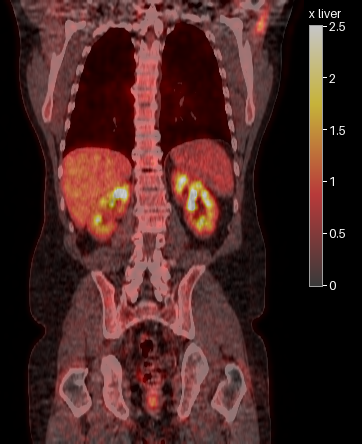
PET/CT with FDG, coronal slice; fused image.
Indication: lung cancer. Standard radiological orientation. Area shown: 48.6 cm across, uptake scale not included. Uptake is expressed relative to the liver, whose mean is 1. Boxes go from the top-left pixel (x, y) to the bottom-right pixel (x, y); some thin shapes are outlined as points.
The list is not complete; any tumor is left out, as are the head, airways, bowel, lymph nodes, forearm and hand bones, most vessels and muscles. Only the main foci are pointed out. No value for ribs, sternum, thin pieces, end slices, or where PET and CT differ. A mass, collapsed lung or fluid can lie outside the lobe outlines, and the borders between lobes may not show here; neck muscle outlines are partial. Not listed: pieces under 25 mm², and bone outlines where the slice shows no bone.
The plane lies in the back part of the trunk.
[{"structure": "left kidney", "location": "(171, 172) to (217, 240)", "uptake": "mean uptake 1.5 times the liver's"}, {"structure": "right kidney", "location": "(87, 184) to (129, 240)", "uptake": "mean uptake 1.5 times the liver's"}, {"structure": "liver", "location": "(62, 147) to (130, 227)", "uptake": "mean uptake on this slice 1.0 times the whole liver's mean"}, {"structure": "left lower lobe", "location": "(160, 56) to (230, 158)", "uptake": "mean uptake 0.3 times the liver's"}, {"structure": "right lower lobe", "location": "(64, 69) to (134, 165)", "uptake": "mean uptake 0.3 times the liver's"}, {"structure": "left upper lobe", "location": "(163, 25) to (221, 87)", "uptake": "mean uptake 0.3 times the liver's"}, {"structure": "right upper lobe", "location": "(80, 28) to (134, 83)", "uptake": "mean uptake 0.2 times the liver's"}, {"structure": "spleen", "location": "(171, 141) to (233, 199)", "uptake": "mean uptake 0.7 times the liver's"}, {"structure": "left deep back muscles", "location": "(158, 0) to (173, 18)", "uptake": "mean uptake 0.3 times the liver's"}, {"structure": "right deep back muscles", "location": "(128, 0) to (146, 21)", "uptake": "mean uptake 0.5 times the liver's"}, {"structure": "right gluteus maximus", "location": "(59, 331) to (79, 359)"}, {"structure": "left gluteus medius", "location": "(193, 275) to (242, 362)", "uptake": "mean uptake 0.2 times the liver's"}, {"structure": "right gluteus medius", "location": "(65, 275) to (101, 337) and (60, 344) to (77, 371)", "uptake": "mean uptake 0.3 times the liver's"}, {"structure": "left gluteus minimus", "location": "(205, 347) to (220, 362)"}, {"structure": "left psoas", "location": "(168, 209) to (185, 252)", "uptake": "mean uptake 0.2 times the liver's"}, {"structure": "right psoas", "location": "(113, 206) to (132, 249)", "uptake": "mean uptake 0.4 times the liver's"}, {"structure": "left ilium, acetabulum and ischium", "location": "(177, 344) to (207, 418)", "uptake": "mean uptake 0.4 times the liver's"}, {"structure": "left ilium", "location": "(177, 266) to (205, 340)", "uptake": "mean uptake 0.5 times the liver's"}, {"structure": "right hip bone", "location": "(100, 353) to (128, 418)", "uptake": "mean uptake 0.5 times the liver's"}, {"structure": "right ilium", "location": "(92, 272) to (118, 337)", "uptake": "mean uptake 0.6 times the liver's"}, {"structure": "sacrum", "location": "(116, 291) to (177, 334)", "uptake": "mean uptake 0.6 times the liver's"}, {"structure": "left femur", "location": "(212, 366) to (245, 421)", "uptake": "mean uptake 0.2 times the liver's"}, {"structure": "right femur", "location": "(59, 369) to (91, 418)", "uptake": "mean uptake 0.2 times the liver's"}, {"structure": "left humerus", "location": "(245, 0) to (263, 12)"}, {"structure": "left scapula", "location": "outline (235, 9) (244, 9) (245, 15) (241, 19) (242, 33) (244, 40) (248, 41) (250, 47) (252, 102) (254, 106) (254, 115) (250, 124) (245, 121) (247, 88) (240, 65) (237, 41) (232, 28) (226, 27) (220, 21) (220, 16) (232, 16)", "uptake": "mean uptake 0.3 times the liver's"}, {"structure": "right scapula", "location": "outline (66, 19) (73, 19) (74, 22) (85, 22) (85, 24) (84, 27) (78, 27) (67, 41) (52, 91) (50, 121) (44, 121) (42, 118) (42, 106) (48, 90) (51, 59) (53, 53) (61, 52) (65, 40) (64, 25)", "uptake": "mean uptake 0.4 times the liver's"}, {"structure": "vertebrae (parts of 17 levels)", "location": "(148, 3) to (156, 15) and (168, 13) to (176, 18) and (141, 16) to (162, 24) and (133, 25) to (146, 33) and (155, 25) to (162, 37) and (138, 41) to (159, 58) and (136, 56) to (156, 74) and (136, 75) to (156, 90) and (134, 91) to (155, 105) and (135, 106) to (155, 121) and (135, 122) to (156, 137) and (133, 138) to (158, 152) and (134, 153) to (160, 171) and (136, 172) to (162, 187) and (135, 191) to (170, 208) and (136, 209) to (167, 230) and (132, 235) to (142, 246) and (156, 235) to (164, 246) and (129, 247) to (146, 277) and (148, 250) to (174, 277) and (125, 266) to (129, 280) and (163, 269) to (169, 280) and (151, 275) to (165, 290) and (125, 278) to (141, 290)", "uptake": "mean uptake 0.7 times the liver's"}, {"structure": "right ribs", "location": "(119, 22) to (132, 30) and (93, 25) to (105, 37) and (133, 38) to (138, 46) and (82, 47) to (89, 55) and (135, 53) to (137, 62) and (76, 66) to (83, 74) and (71, 84) to (77, 93) and (68, 103) to (74, 112) and (64, 119) to (69, 130) and (60, 141) to (64, 149) and (58, 166) to (61, 177) and (61, 197) to (63, 208) and (70, 222) to (72, 230)"}, {"structure": "left ribs", "location": "(181, 16) to (198, 21) and (167, 28) to (172, 33) and (207, 31) to (214, 40) and (160, 44) to (163, 49) and (214, 50) to (221, 58) and (220, 69) to (225, 77) and (223, 88) to (228, 96) and (226, 103) to (230, 115) and (229, 122) to (233, 130) and (231, 138) to (236, 149) and (234, 163) to (239, 174) and (234, 200) to (237, 212)"}]
On PET there is increased uptake at (178, 175) to (186, 190), (188, 188) to (196, 208) and (202, 191) to (210, 205), in or next to the left kidney (highest among them: peak over 2.5 x liver, where the scale ends). Increased uptake in or close to the right kidney lies at (95, 216) to (99, 221), (111, 200) to (113, 205) and (113, 188) to (126, 199); brightest of these: peak over 2.5 x liver, where the scale ends.